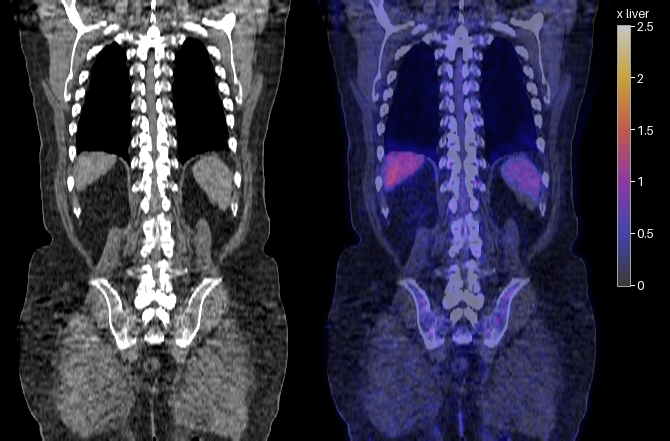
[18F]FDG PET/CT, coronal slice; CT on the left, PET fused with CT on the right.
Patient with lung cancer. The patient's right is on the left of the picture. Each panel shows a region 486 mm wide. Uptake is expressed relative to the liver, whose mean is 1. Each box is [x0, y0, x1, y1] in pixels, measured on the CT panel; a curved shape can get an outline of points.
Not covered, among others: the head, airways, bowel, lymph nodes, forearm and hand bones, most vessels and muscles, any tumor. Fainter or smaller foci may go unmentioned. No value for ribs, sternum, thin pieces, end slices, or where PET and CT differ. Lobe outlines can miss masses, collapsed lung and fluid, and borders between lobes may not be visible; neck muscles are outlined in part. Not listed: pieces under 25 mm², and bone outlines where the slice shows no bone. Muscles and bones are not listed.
The plane lies in the back part of the trunk.
The liver is at [75, 153, 115, 190], here 1.0 times the whole liver's mean. Lower lobe of the left lung [173, 50, 227, 162]: about 0.2 x liver. Lower lobe of the right lung, [77, 53, 129, 162], about 0.2 x liver. The upper lobe of the left lung is at [182, 38, 206, 55]. Upper lobe of the right lung at [98, 44, 121, 58]. Spleen, [193, 156, 231, 209], about 0.6 x liver.